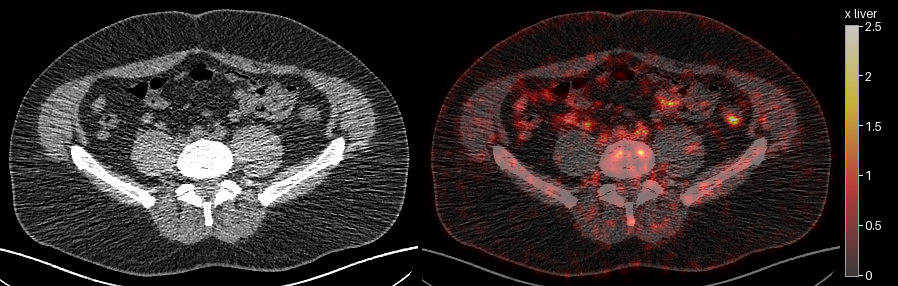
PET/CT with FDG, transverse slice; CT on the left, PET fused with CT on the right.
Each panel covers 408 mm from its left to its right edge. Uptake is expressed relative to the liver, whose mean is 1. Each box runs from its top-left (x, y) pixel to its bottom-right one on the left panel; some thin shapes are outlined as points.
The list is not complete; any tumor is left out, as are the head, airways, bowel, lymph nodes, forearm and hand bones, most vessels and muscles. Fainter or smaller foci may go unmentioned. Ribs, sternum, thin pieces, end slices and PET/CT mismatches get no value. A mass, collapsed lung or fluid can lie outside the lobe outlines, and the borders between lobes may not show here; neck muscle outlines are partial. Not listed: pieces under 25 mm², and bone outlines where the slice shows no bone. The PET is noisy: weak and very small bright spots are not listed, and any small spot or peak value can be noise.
Lower abdomen, at the iliac crests.
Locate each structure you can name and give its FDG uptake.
Outlined structures:
- Left common iliac artery: (214, 127) to (225, 138)
- Right common iliac artery: (189, 125) to (202, 137)
- Left common iliac vein: (202, 133) to (216, 138)
- Right common iliac vein: (174, 136) to (188, 147)
- Left deep back muscles: (217, 199) to (261, 240); mean uptake 0.2 times the liver's
- Right deep back muscles: (157, 198) to (202, 241); mean uptake 0.2 times the liver's
- Left gluteus medius: outline (322, 170) (332, 173) (327, 183) (293, 203) (277, 204) (288, 191); mean uptake 0.2 times the liver's
- Right gluteus medius: outline (85, 176) (93, 176) (127, 194) (136, 201) (138, 207) (129, 209) (108, 200) (86, 183); mean uptake 0.1 times the liver's
- Left psoas: (231, 125) to (279, 175); mean uptake 0.2 times the liver's
- Right psoas: (131, 131) to (175, 175); mean uptake 0.1 times the liver's
- Right iliacus: (116, 173) to (135, 183)
- Left ilium: outline (336, 138) (344, 139) (345, 144) (338, 163) (328, 164) (294, 184) (267, 206) (260, 203) (260, 193) (309, 167); mean uptake 0.4 times the liver's
- Right ilium: outline (71, 145) (84, 148) (114, 178) (147, 191) (155, 198) (153, 206) (143, 206) (88, 170) (80, 169) (72, 161); mean uptake 0.4 times the liver's
- Vertebrae (parts of two levels): (177, 141) to (232, 177) and (222, 181) to (241, 195) and (176, 184) to (192, 195) and (216, 188) to (233, 203) and (182, 191) to (201, 206) and (203, 202) to (212, 224); mean uptake 0.6 times the liver's